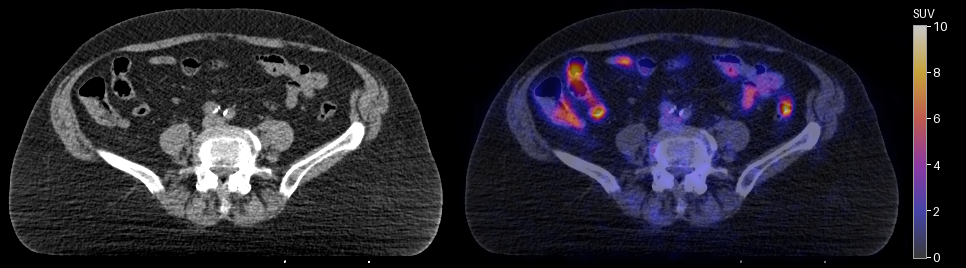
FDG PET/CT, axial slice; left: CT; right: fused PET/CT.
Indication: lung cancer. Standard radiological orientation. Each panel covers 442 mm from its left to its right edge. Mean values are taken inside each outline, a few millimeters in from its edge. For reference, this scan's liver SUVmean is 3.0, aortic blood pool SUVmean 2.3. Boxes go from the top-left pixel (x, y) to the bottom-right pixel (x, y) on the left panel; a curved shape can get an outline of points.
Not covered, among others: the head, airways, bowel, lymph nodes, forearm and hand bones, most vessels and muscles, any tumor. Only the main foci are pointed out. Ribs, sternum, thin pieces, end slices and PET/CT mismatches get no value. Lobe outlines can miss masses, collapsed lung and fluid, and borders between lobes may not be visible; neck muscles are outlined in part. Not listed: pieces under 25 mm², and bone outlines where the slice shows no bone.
Lower abdomen, at the iliac crests.
Anatomy and uptake:
- Left common iliac artery: (223, 108) to (235, 119)
- Right common iliac artery: (203, 101) to (219, 114)
- Left common iliac vein: (213, 117) to (225, 125)
- Right common iliac vein: (202, 117) to (213, 128)
- Left deep back muscles: (233, 191) to (279, 224); SUVmean about 1.0
- Right deep back muscles: (162, 186) to (218, 224); SUVmean about 1.1
- Left gluteus medius: outline (336, 155) (342, 157) (339, 164) (319, 176) (306, 179) (314, 168)
- Left psoas: (259, 120) to (292, 151); SUVmean about 1.0
- Right psoas: (162, 125) to (190, 157); SUVmean about 0.7
- Left ilium: outline (356, 120) (364, 126) (364, 133) (355, 148) (345, 148) (325, 157) (305, 171) (290, 196) (280, 193) (283, 177) (291, 166) (332, 143); SUVmean about 1.0
- Right ilium: outline (97, 149) (152, 171) (159, 178) (162, 190) (153, 193) (138, 177) (109, 164); SUVmean about 0.9
- Vertebrae (parts of two levels): (180, 137) to (272, 193) and (229, 179) to (242, 190) and (205, 180) to (216, 188) and (222, 202) to (228, 210); SUVmean about 1.7
There is also increased uptake at (111, 63) to (148, 119), (100, 100) to (123, 126), (324, 99) to (335, 115), (290, 89) to (298, 104) and (161, 57) to (173, 65) (brightest of these: peak SUV 9.6 in this picture), outside the named organs.